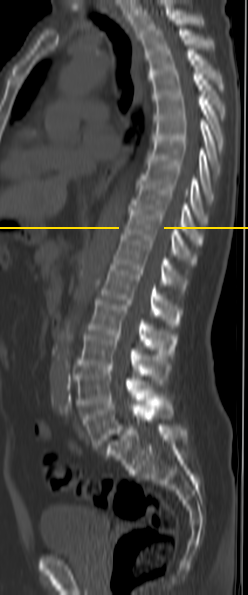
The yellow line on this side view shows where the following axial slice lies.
Level: T11.
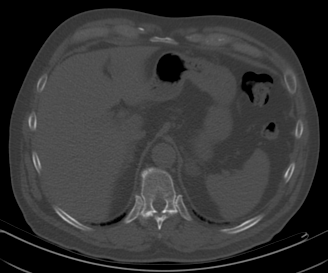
CT, axial slice, bone window.
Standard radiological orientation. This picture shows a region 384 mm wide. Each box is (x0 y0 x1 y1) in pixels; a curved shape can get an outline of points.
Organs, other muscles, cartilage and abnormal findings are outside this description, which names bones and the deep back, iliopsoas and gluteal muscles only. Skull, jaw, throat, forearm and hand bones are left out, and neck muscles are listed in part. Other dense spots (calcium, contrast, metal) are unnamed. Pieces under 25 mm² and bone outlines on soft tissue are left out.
Part of T10: (155 215 166 228). T11: (139 168 176 220). The left rib 7 is at (284 73 296 93). Left rib 8 at (295 121 302 138). Left rib 9: (284 163 294 182). Left rib 10 at outline 259,215 262,217 257,222 243,230 235,233 225,233 221,231 237,227. The left rib 11 is at (176 195 192 220). Right rib 7 at (37 74 46 92). Right rib 8: (29 113 35 130). The right rib 9 is at (32 153 40 172). Right rib 10: outline 54,207 59,208 78,223 91,229 84,230 69,223 55,211. The right rib 11 is at (123 195 141 223). Sternum at (162 38 171 41). Left paraspinal muscles at (163 221 213 247). Right paraspinal muscles at (106 222 154 245).